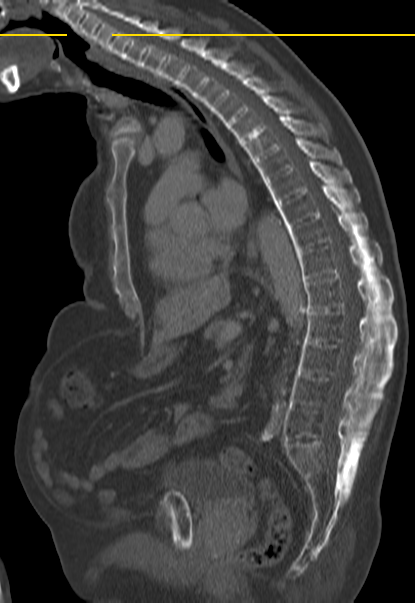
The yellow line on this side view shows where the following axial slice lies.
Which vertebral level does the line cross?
Level: C5.
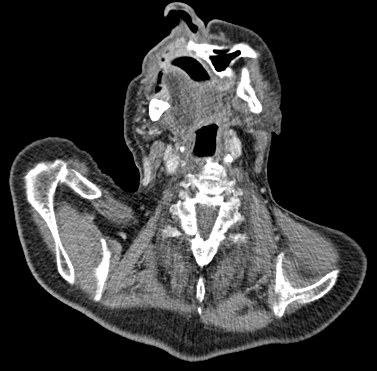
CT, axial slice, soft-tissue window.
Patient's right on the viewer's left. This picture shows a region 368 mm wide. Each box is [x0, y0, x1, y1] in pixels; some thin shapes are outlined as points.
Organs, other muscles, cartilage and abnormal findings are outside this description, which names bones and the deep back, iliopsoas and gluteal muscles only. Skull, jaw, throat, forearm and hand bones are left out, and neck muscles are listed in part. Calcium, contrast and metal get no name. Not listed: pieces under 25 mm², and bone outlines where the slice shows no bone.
[{"structure": "part of C4", "location": "[206, 163, 222, 173]"}, {"structure": "C5 vertebra", "location": "[189, 174, 232, 194] and [232, 189, 242, 196]"}, {"structure": "part of C6", "location": "outline 183,191 190,198 196,197 200,192 209,198 222,197 223,203 236,196 239,200 239,214 220,210 220,203 213,205 187,202 180,197 180,192"}, {"structure": "part of C7", "location": "[170, 201, 196, 233] and [210, 211, 242, 236]"}, {"structure": "part of T1", "location": "[192, 235, 223, 265] and [164, 226, 179, 236] and [232, 234, 245, 240]"}, {"structure": "part of T2", "location": "[197, 278, 203, 302]"}, {"structure": "right clavicle", "location": "[61, 168, 101, 198]"}, {"structure": "left scapula", "location": "outline 279,261 284,278 295,288 310,286 333,272 337,275 322,294 291,301 280,313 284,298 276,289 275,281"}, {"structure": "right scapula", "location": "outline 55,161 65,165 52,198 59,238 74,270 73,282 60,273 52,233 28,198 29,172 39,164 47,166 and [93, 242, 109, 297]"}, {"structure": "left deep back muscles (part)", "location": "[207, 248, 242, 308]"}, {"structure": "right deep back muscles (part)", "location": "[161, 238, 196, 303]"}]